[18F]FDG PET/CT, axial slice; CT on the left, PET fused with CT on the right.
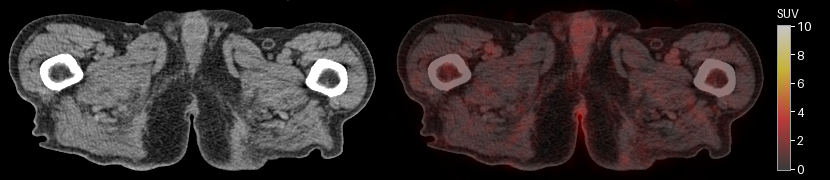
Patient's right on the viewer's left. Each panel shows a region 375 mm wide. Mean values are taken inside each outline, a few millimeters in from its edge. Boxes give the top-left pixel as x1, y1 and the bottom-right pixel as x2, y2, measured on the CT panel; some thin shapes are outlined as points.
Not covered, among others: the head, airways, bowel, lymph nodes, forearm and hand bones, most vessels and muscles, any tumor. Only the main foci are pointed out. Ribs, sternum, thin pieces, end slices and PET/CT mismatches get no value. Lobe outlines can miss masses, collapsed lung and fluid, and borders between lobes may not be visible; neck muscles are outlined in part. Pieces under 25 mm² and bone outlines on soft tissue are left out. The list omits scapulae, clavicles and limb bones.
Upper thighs.
Left gluteus maximus x1=264 y1=106 x2=324 y2=147: SUVmean 0.7. The right gluteus maximus is at x1=54 y1=102 x2=141 y2=153, SUVmean 0.7.